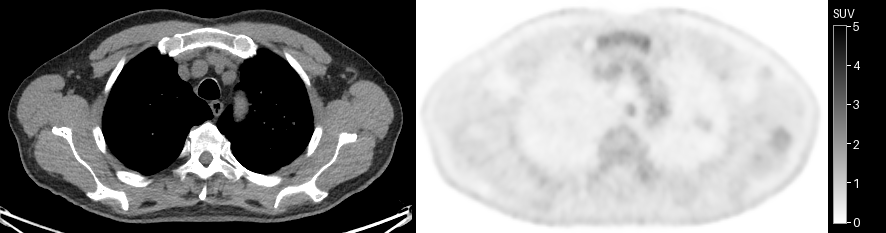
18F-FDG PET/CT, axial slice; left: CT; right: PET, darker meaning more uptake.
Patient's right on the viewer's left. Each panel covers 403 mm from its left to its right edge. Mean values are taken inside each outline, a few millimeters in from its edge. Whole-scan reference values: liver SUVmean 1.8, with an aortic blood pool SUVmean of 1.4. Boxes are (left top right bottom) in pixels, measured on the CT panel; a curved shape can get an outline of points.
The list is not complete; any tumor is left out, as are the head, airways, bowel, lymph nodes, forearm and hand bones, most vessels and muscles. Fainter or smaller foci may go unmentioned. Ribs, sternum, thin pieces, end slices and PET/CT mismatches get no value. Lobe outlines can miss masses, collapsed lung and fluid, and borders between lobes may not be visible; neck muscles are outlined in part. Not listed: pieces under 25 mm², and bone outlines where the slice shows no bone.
Thoracic level.
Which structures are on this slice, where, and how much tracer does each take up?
Outlined structures:
- Left upper lobe: (217 50 313 172); SUVmean 0.3, well below the liver
- Right upper lobe: (102 47 211 174); SUVmean 0.3, well below the liver
- Left deep back muscles: (209 175 240 198); SUVmean 0.8
- Right deep back muscles: (167 175 200 197); SUVmean 0.8
- Left scapula: outline 342,133 356,137 342,144 334,160 316,177 316,187 326,195 315,200 302,190 289,192 276,205 281,190 307,182 332,159; SUVmean 0.7
- Right scapula: outline 55,127 70,130 78,156 104,186 124,193 126,208 115,197 96,199 89,195 96,189 96,181 76,158 68,141 53,132
- Sternum: (180 28 234 51)
- Vertebrae (parts of two levels): (193 123 224 141) and (176 136 237 178) and (200 187 205 198); SUVmean 1.2
- Right ribs: (158 45 163 53) and (105 62 122 92) and (94 129 104 151) and (184 144 188 153) and (119 172 151 186)
- Left ribs: (251 46 256 56) and (288 57 309 86) and (307 129 320 155) and outline 225,143 228,143 230,153 246,170 266,177 278,177 280,182 265,185 248,179 245,174 239,174 223,155